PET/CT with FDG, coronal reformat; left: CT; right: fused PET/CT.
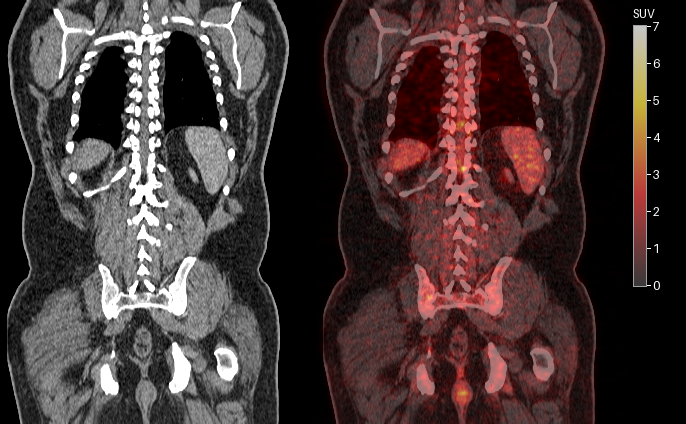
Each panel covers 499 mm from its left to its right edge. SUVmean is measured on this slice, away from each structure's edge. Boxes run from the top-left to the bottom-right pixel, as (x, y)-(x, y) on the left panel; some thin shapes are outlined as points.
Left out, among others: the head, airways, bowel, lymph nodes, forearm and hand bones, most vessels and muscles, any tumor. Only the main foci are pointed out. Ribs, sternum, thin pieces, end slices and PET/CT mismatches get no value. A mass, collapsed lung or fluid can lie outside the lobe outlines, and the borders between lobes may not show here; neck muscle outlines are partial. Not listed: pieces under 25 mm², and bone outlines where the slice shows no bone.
The plane lies in the back part of the trunk.
Left kidney at (190, 171)-(196, 179). Liver, (74, 139)-(109, 170), mean SUV 2.4. Lower lobe of the left lung, (163, 36)-(218, 132), mean SUV 0.8, well below the liver. Lower lobe of the right lung, (74, 56)-(126, 147), mean SUV 0.9, well below the liver. Upper lobe of the left lung: (172, 32)-(191, 38). Upper lobe of the right lung: (98, 47)-(121, 61). Spleen, (185, 128)-(227, 192), mean SUV 2.3, similar to the liver. Left paraspinal muscles (149, 210)-(185, 269) and (149, 0)-(168, 31): mean SUV 1.0. The right paraspinal muscles are at (97, 193)-(137, 284) and (120, 0)-(142, 33), mean SUV 1.0. Left gluteus maximus, (235, 315)-(258, 370) and (220, 401)-(243, 423), mean SUV 0.6. The right gluteus maximus is at (26, 289)-(86, 423), mean SUV 0.5. Left gluteus medius (188, 261)-(241, 342): mean SUV 0.7. Right gluteus medius, (82, 270)-(101, 305), mean SUV 0.5. Left iliac bone (169, 257)-(194, 314): mean SUV 2.1. Left pelvic bone (169, 341)-(189, 393): mean SUV 1.6. Right iliac bone, (98, 265)-(117, 318), mean SUV 2.1. Right ischium (100, 364)-(117, 393): mean SUV 1.5. Right pelvic bone: (112, 351)-(114, 355). The sacrum is at (113, 280)-(170, 316), mean SUV 1.8. Left femur, (214, 347)-(237, 380), mean SUV 0.8. Left scapula at outline (236, 2) (239, 2) (239, 7) (231, 23) (231, 31) (235, 41) (235, 57) (240, 69) (238, 87) (238, 69) (233, 59) (233, 38) (229, 30) (223, 25) (208, 25) (207, 27) (206, 25) (203, 27) (201, 23) (228, 23). Right scapula outline (54, 9) (58, 9) (63, 22) (69, 28) (92, 30) (90, 35) (85, 31) (75, 31) (65, 36) (65, 57) (61, 76) (59, 76) (59, 71) (62, 59) (63, 30) (54, 14): mean SUV 0.8. Vertebrae (parts of 17 levels) (143, 4)-(146, 10) and (143, 13)-(147, 22) and (162, 17)-(166, 23) and (141, 24)-(151, 33) and outline (127, 30) (132, 32) (136, 39) (141, 36) (147, 38) (155, 34) (160, 34) (161, 38) (154, 44) (146, 38) (142, 41) (142, 44) (135, 46) (134, 39) (127, 38) and (149, 43)-(154, 53) and (134, 45)-(140, 53) and (138, 60)-(140, 68) and (149, 62)-(152, 68) and (136, 77)-(140, 85) and (148, 77)-(153, 89) and (136, 92)-(140, 100) and (148, 92)-(154, 104) and (135, 107)-(139, 115) and (148, 107)-(153, 117) and (134, 122)-(138, 132) and (149, 122)-(154, 132) and (130, 135)-(138, 153) and (149, 137)-(154, 151) and (146, 154)-(154, 177) and (129, 156)-(140, 179) and (129, 174)-(161, 203) and (153, 195)-(167, 205) and (129, 197)-(133, 203) and (133, 204)-(153, 224) and (154, 218)-(157, 224) and (127, 220)-(130, 224) and (167, 223)-(170, 228) and (136, 225)-(152, 243) and (157, 240)-(159, 245) and (138, 246)-(150, 260) and (138, 265)-(147, 275): mean SUV 1.6. Right ribs at outline (119, 32) (123, 32) (125, 38) (110, 38) (109, 40) (102, 40) (101, 42) (96, 44) (96, 39) (106, 38) (107, 36) (118, 34) and (124, 45)-(132, 52) and (85, 53)-(95, 59) and (129, 58)-(135, 68) and (80, 64)-(89, 70) and (130, 73)-(135, 82) and (76, 75)-(82, 83) and (129, 88)-(135, 98) and (72, 92)-(79, 102) and (126, 103)-(133, 113) and (71, 114)-(78, 125) and (127, 118)-(132, 128) and (124, 139)-(129, 145) and (66, 143)-(72, 153) and (112, 167)-(125, 181) and (69, 173)-(75, 181) and (101, 186)-(107, 188) and (83, 189)-(98, 196). The left ribs are at (173, 17)-(191, 23) and (163, 32)-(168, 37) and (200, 36)-(208, 44) and (155, 45)-(161, 53) and (206, 51)-(213, 59) and (153, 56)-(158, 72) and (210, 66)-(217, 70) and (153, 71)-(157, 82) and (213, 77)-(219, 85) and (154, 86)-(158, 98) and (216, 94)-(221, 104) and (154, 103)-(159, 115) and (220, 118)-(226, 130) and (155, 120)-(160, 130) and (155, 139)-(159, 145) and (228, 148)-(234, 160) and (157, 163)-(164, 172) and (223, 186)-(228, 192).